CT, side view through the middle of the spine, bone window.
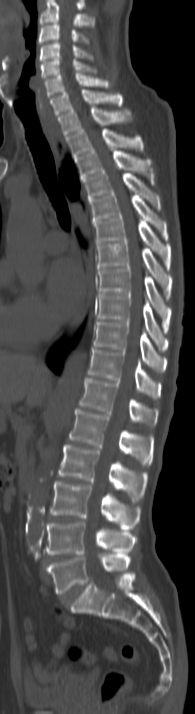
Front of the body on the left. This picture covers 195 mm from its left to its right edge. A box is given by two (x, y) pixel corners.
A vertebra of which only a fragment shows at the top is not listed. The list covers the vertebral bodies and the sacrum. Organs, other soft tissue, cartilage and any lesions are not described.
[{"structure": "C2", "location": "(40, 0)-(58, 24) (only partly shown)"}, {"structure": "C3", "location": "(40, 25)-(58, 41)"}, {"structure": "C4", "location": "(40, 45)-(58, 58)"}, {"structure": "C5", "location": "(41, 62)-(58, 76)"}, {"structure": "C6", "location": "(46, 78)-(62, 94)"}, {"structure": "C7", "location": "(52, 96)-(69, 111)"}, {"structure": "T1", "location": "(60, 113)-(80, 133)"}, {"structure": "T2", "location": "(68, 133)-(91, 154)"}, {"structure": "T3", "location": "(76, 154)-(99, 175)"}, {"structure": "T4", "location": "(86, 174)-(110, 195)"}, {"structure": "T5", "location": "(91, 196)-(118, 217)"}, {"structure": "T6", "location": "(96, 218)-(125, 240)"}, {"structure": "T7", "location": "(98, 244)-(128, 265)"}, {"structure": "T8", "location": "(98, 269)-(130, 292)"}, {"structure": "T9", "location": "(97, 297)-(131, 319)"}, {"structure": "T10", "location": "(96, 322)-(128, 349)"}, {"structure": "T11", "location": "(90, 351)-(124, 379)"}, {"structure": "T12", "location": "(82, 380)-(117, 411)"}, {"structure": "L1", "location": "(70, 412)-(107, 444)"}, {"structure": "L2", "location": "(59, 446)-(98, 480)"}, {"structure": "L3", "location": "(52, 482)-(91, 516)"}, {"structure": "L4", "location": "(48, 524)-(84, 553)"}, {"structure": "L5", "location": "(50, 557)-(87, 592)"}, {"structure": "sacrum and coccyx", "location": "(70, 577)-(172, 702)"}]